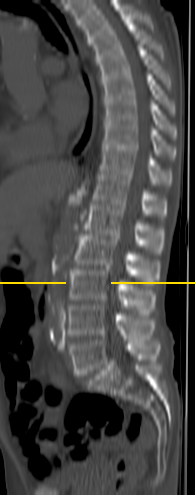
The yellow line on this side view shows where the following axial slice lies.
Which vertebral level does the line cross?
The line runs through the body of L3.
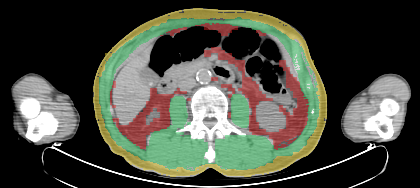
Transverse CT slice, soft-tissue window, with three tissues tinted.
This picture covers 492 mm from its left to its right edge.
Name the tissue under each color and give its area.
Yellow: subcutaneous fat, 63 cm²
Green: skeletal muscle, 126 cm²
Red: visceral fat, 62 cm²